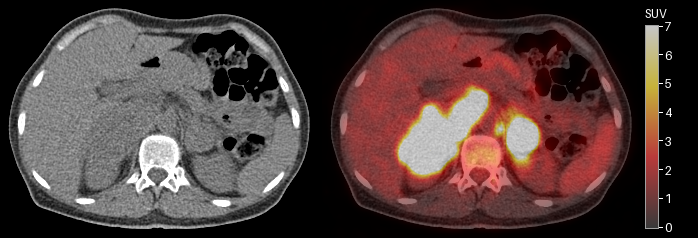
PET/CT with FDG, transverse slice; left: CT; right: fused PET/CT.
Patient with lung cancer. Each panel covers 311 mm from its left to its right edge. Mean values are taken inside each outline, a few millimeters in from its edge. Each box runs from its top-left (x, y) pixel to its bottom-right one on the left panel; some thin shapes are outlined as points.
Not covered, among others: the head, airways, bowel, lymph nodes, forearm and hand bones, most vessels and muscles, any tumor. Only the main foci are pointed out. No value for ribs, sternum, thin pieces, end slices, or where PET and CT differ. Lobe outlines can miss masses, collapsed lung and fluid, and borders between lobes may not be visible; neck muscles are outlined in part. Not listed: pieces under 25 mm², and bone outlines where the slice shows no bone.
The slice passes through the abdomen.
Structures:
Left adrenal gland: (185, 130) to (191, 147)
Gallbladder: (100, 79) to (113, 90)
Left kidney: (194, 154) to (234, 192)
Right kidney: (85, 162) to (114, 187)
Liver: (26, 25) to (182, 194)
Pancreas: outline (155, 71) (173, 74) (186, 88) (194, 91) (198, 96) (196, 109) (192, 99) (179, 90) (152, 87) (145, 90) (145, 79); SUVmean 1.5
Spleen: (237, 114) to (291, 194); SUVmean 2.1
Stomach: (148, 51) to (211, 89); SUVmean 2.0
Aorta: (155, 111) to (178, 130)
Inferior vena cava: (125, 102) to (145, 135)
Left deep back muscles: (162, 190) to (214, 215); SUVmean 0.7
Right deep back muscles: (99, 188) to (151, 214); SUVmean 0.9
Vertebra: (135, 136) to (179, 192); SUVmean 3.2
Right ribs: (34, 71) to (44, 84) and (18, 113) to (24, 132) and (32, 171) to (48, 187) and (128, 174) to (137, 182) and (77, 199) to (93, 203)
Left ribs: (279, 78) to (287, 90) and (292, 108) to (298, 126) and (177, 169) to (188, 184) and (265, 173) to (282, 190) and (213, 200) to (230, 206)
There is increased uptake at (75, 86) to (166, 176) and (173, 113) to (217, 164) (brightest of these: peak above SUV 7, the top of the scale).